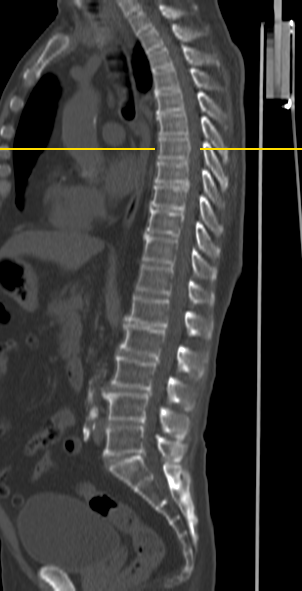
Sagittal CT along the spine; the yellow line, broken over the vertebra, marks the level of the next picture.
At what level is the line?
Level: T7.
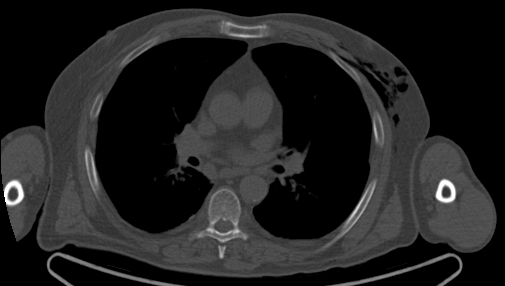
Axial CT, bone window.
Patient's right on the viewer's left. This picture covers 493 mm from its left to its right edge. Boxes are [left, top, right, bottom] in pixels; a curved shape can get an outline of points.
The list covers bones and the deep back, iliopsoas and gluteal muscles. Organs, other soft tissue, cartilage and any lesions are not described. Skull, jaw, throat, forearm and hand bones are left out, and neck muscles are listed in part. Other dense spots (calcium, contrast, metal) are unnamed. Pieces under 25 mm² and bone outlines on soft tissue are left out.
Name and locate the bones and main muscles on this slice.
Part of T6 at [218, 245, 225, 256]. The T7 vertebra is at [189, 188, 250, 241]. Left 5th rib: [331, 54, 359, 83]. Left 6th rib at [374, 113, 384, 147]. Left 7th rib at outline 374,180 373,192 350,229 321,249 341,232 346,220. Right 5th rib at [120, 39, 156, 66]. Right 6th rib at [91, 94, 102, 119]. Right 7th rib at [86, 150, 99, 199]. Sternum at [225, 22, 262, 37]. Left humerus at [435, 178, 455, 203]. Right humerus at [4, 178, 23, 207]. The left deep back muscles are at [228, 241, 273, 263]. Right deep back muscles: [169, 239, 216, 260].